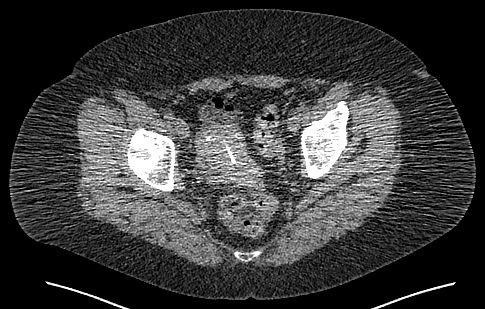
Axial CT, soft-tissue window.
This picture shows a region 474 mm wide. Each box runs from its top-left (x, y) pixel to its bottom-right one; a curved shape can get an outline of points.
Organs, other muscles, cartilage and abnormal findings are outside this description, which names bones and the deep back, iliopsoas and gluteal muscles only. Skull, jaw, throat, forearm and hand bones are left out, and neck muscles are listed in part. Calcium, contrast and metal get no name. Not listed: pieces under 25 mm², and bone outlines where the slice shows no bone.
The slice passes through the pelvis.
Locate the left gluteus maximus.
Outline (387, 168) (392, 173) (388, 193) (359, 223) (297, 260) (276, 261) (272, 257) (286, 231) (316, 205).
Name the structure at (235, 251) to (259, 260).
Coccyx or lowest sacrum.
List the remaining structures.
Left gluteus minimus: (338, 102) to (365, 169)
Left iliopsoas: (303, 85) to (348, 121)
Right gluteus medius: (78, 113) to (118, 184)
Right ilium and acetabulum: (128, 128) to (174, 191)
Right iliopsoas: (126, 99) to (172, 133)
Left gluteus medius: (335, 99) to (395, 183)
Right gluteus minimus: outline (112, 137) (117, 139) (126, 163) (141, 183) (132, 180) (122, 172) (110, 147)
Left ilium and acetabulum: (301, 103) to (348, 177)
Right gluteus maximus: outline (86, 173) (102, 187) (180, 214) (217, 248) (220, 254) (217, 263) (203, 264) (181, 257) (90, 212) (82, 198)